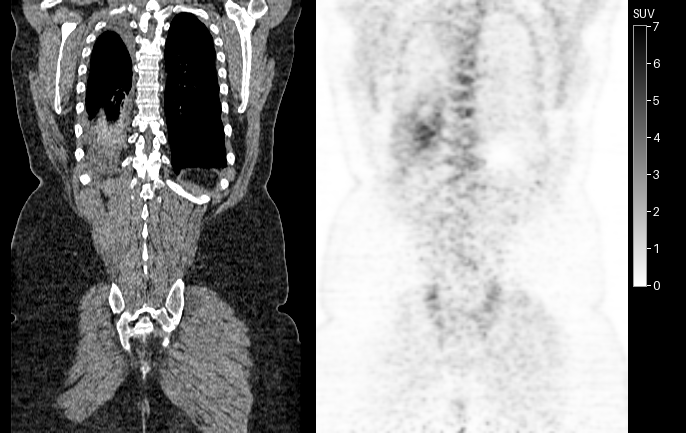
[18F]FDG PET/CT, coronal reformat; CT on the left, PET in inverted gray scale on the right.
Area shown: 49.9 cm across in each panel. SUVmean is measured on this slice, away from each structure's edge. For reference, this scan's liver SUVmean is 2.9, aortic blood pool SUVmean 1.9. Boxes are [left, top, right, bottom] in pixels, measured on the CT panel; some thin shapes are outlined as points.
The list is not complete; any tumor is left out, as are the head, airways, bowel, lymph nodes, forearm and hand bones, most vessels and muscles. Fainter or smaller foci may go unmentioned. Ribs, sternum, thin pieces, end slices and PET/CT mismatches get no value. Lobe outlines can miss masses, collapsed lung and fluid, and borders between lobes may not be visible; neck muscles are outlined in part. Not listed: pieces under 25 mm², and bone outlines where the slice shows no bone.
The plane lies in the back part of the trunk.
The left lower lobe is at [164, 34, 225, 171], SUVmean 0.6, well below the liver. The right lower lobe is at outline 129,67 131,73 130,87 127,87 127,84 122,81 118,89 104,87 101,93 85,100 87,86 109,81, SUVmean 0.8, well below the liver. The left upper lobe is at [169, 13, 213, 65], SUVmean 0.5, well below the liver. Right upper lobe [87, 24, 130, 85]: SUVmean 0.7, well below the liver. The left deep back muscles are at [148, 189, 198, 306] and [157, 0, 172, 5], SUVmean 0.8. Right deep back muscles [80, 171, 142, 312] and [127, 0, 146, 12]: SUVmean 0.9. Left gluteus maximus [161, 287, 246, 432]: SUVmean 0.7. Right gluteus maximus [66, 285, 123, 419]: SUVmean 0.6. The left ilium is at [166, 279, 183, 323], SUVmean 2.1. The right ilium is at [108, 283, 122, 312], SUVmean 2.5. The sacrum and coccyx are at [117, 306, 174, 350] and [141, 362, 148, 376] and [161, 337, 167, 346], SUVmean 1.6. Left humerus, [247, 0, 266, 20], SUVmean 0.7. Left scapula, outline 226,0 234,0 234,3 238,6 245,7 248,16 254,21 249,32 248,95 245,108 242,111 238,110 242,100 243,56 241,39 235,22 227,16, SUVmean 1.4. Right scapula, outline 64,21 75,22 75,27 65,37 62,45 57,81 60,110 56,111 55,77 62,42 62,22 and [41, 0, 60, 8], SUVmean 1.4. Vertebrae (parts of 16 levels), [146, 0, 158, 10] and [128, 6, 134, 12] and [154, 6, 172, 20] and [140, 13, 148, 21] and [155, 21, 163, 38] and [138, 22, 146, 31] and [140, 39, 160, 53] and [138, 56, 158, 70] and [136, 71, 158, 85] and [135, 88, 158, 102] and [138, 105, 159, 119] and [138, 122, 146, 130] and [149, 122, 158, 134] and [135, 137, 143, 156] and [152, 137, 159, 151] and [132, 152, 160, 177] and [131, 178, 134, 186] and [154, 178, 164, 188] and [140, 184, 151, 198] and [157, 197, 160, 201] and [141, 204, 146, 218] and [142, 223, 146, 237] and [142, 244, 146, 260] and [144, 266, 145, 271], SUVmean 2.8. Right ribs at [114, 7, 123, 12] and [130, 21, 136, 27] and [96, 22, 104, 29] and [86, 36, 95, 42] and [136, 36, 140, 42] and [82, 49, 89, 57] and [136, 52, 139, 59] and [79, 66, 85, 74] and [77, 82, 83, 93] and [77, 103, 82, 113] and [132, 116, 137, 126] and [75, 126, 81, 136] and [129, 133, 136, 141] and [76, 148, 82, 160] and [122, 157, 131, 166] and [80, 174, 88, 183]. The left ribs are at outline 175,6 184,7 185,9 201,9 205,13 206,18 200,16 199,14 195,14 194,12 188,12 187,10 178,10 177,12 176,10 173,10 and [164, 22, 168, 29] and [210, 24, 217, 33] and [161, 37, 164, 44] and [214, 39, 221, 46] and [216, 52, 223, 61] and [218, 69, 225, 78] and [220, 84, 226, 95] and [221, 103, 227, 113] and [160, 118, 162, 125] and [224, 126, 229, 136] and [159, 131, 165, 143] and [227, 152, 232, 162] and [161, 156, 168, 162] and [221, 178, 227, 188] and outline 167,180 177,184 185,193 189,193 192,197 206,195 208,198 205,201 192,201 172,190.